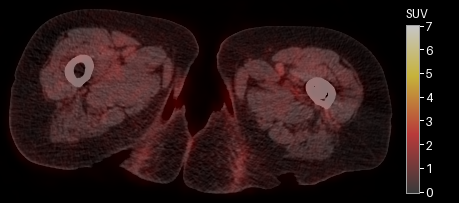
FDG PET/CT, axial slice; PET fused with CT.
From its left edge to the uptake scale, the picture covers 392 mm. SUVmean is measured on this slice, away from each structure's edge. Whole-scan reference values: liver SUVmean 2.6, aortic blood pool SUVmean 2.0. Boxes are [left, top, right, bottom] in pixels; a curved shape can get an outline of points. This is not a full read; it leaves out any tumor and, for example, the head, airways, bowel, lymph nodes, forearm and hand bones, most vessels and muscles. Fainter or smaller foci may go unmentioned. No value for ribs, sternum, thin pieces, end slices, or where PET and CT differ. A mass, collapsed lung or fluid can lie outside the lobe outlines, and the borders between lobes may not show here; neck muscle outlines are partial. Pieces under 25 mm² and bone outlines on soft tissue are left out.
Upper thighs.
Left gluteus maximus, [295, 129, 328, 154], SUVmean 0.5. Right gluteus maximus [58, 112, 92, 134]: SUVmean 0.6. The left femur is at [306, 77, 335, 109], SUVmean 0.6. The right femur is at [65, 54, 93, 86], SUVmean 0.5.